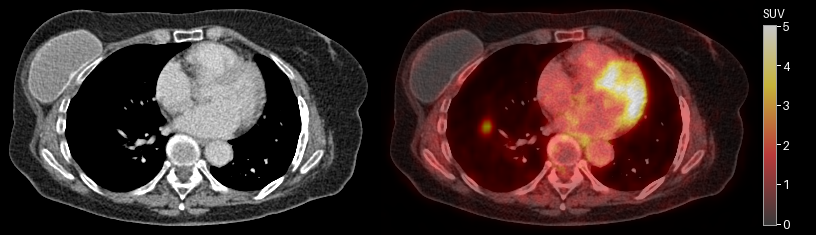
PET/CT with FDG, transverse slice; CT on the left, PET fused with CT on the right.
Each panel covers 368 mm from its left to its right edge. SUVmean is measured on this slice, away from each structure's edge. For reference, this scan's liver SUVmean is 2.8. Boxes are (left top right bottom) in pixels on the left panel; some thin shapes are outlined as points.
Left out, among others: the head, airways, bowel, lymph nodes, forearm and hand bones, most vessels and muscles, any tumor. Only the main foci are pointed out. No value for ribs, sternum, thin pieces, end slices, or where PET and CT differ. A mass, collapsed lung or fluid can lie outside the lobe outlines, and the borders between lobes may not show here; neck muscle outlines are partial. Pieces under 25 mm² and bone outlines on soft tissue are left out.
The slice passes through the chest.
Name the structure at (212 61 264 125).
Myocardium, SUVmean about 4.4, above the liver.
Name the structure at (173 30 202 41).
Sternum.
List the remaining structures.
Right deep back muscles: (145 187 176 208); SUVmean about 1.1
Right ribs: (77 60 99 82) and (60 100 68 111) and (57 118 65 133) and (62 143 70 162) and (135 162 168 193) and (82 174 102 194)
Left deep back muscles: (188 189 227 206); SUVmean about 1.0
Vertebrae (parts of two levels): (169 137 182 143) and (191 169 201 180) and (168 171 176 179) and (169 180 198 197)
Aorta: (205 140 231 166); SUVmean about 1.9, below the liver
Right lower lobe: (66 115 167 191); SUVmean about 0.8, well below the liver
Left atrium: (177 98 238 136); SUVmean about 1.9, below the liver
Right scapula: (42 149 72 178)
Left scapula: (301 151 322 172)
Left ribs: (272 57 293 77) and (299 97 307 114) and (297 121 307 145) and (292 146 304 171) and (199 161 225 190) and (254 178 282 199)
Right middle lobe: (68 43 188 123); SUVmean about 0.4, well below the liver
Right ventricle: (185 43 241 76); SUVmean about 1.6, below the liver
Left upper lobe: (255 55 299 125); SUVmean about 0.7, well below the liver
Left lower lobe: (211 118 301 190); SUVmean about 0.6, well below the liver
Left ventricle: (206 80 247 119); SUVmean about 2.5, similar to the liver
Right atrium: (155 61 191 111); SUVmean about 1.6, below the liver